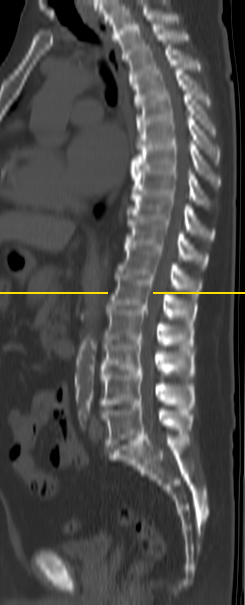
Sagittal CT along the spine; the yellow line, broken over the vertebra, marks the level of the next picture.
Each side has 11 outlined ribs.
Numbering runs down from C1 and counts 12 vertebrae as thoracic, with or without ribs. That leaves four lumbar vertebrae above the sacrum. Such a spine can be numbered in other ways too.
The line crosses the T12 vertebral body.
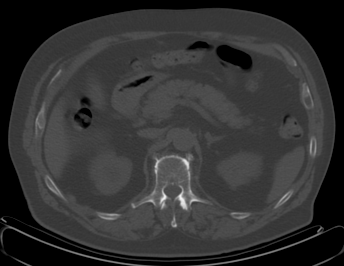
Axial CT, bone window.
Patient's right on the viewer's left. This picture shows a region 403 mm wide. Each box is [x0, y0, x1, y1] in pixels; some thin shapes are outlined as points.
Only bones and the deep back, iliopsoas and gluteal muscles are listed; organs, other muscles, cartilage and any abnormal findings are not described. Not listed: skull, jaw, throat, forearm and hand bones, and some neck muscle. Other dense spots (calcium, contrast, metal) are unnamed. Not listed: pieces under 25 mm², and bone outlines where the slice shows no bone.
Labeled structures:
- Part of T11: [171, 218, 176, 226] and [161, 202, 165, 207] and [180, 201, 183, 207]
- T12: [138, 155, 208, 210]
- Left rib 8: [302, 89, 313, 108]
- Left rib 9: [310, 137, 315, 156]
- Left rib 10: [275, 190, 292, 207]
- Left rib 11: [231, 212, 250, 218]
- Right rib 9: [35, 111, 43, 134]
- Right rib 10: [45, 175, 63, 198]
- Right rib 11: [96, 212, 118, 219]
- Left paraspinal muscles: [180, 205, 235, 236]
- Right paraspinal muscles: [104, 207, 167, 236]